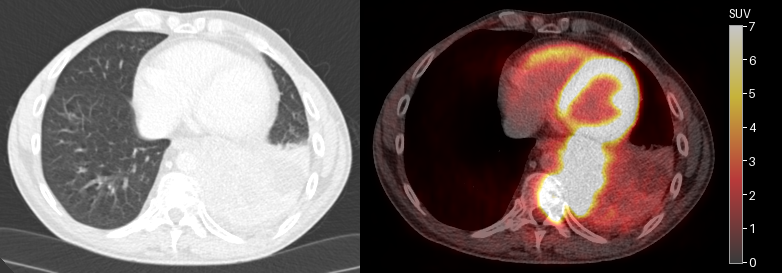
[18F]FDG PET/CT, axial view (lung window); left: CT; right: fused PET/CT.
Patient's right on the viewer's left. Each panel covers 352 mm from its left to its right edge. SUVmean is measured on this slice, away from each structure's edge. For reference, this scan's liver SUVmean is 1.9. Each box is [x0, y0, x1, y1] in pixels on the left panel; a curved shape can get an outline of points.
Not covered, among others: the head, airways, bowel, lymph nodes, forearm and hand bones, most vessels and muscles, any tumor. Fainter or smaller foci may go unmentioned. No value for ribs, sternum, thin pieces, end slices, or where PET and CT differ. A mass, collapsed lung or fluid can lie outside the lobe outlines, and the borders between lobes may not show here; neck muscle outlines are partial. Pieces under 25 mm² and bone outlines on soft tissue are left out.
Thoracic level.
Outlined structures:
- Right lower lobe: [41, 89, 170, 228]; SUVmean about 0.3, well below the liver
- Right middle lobe: [54, 31, 167, 102]; SUVmean about 0.4, well below the liver
- Left upper lobe: [265, 55, 308, 148]; SUVmean about 0.5, well below the liver
- Myocardium: outline 238,57 250,58 264,68 270,83 270,108 265,121 256,130 242,136 229,136 220,133 215,126 242,125 254,116 261,99 257,72 247,65 235,68 202,97 197,110 192,104 192,94 209,72; over SUV 7, where the scale ends
- Left atrium: [198, 114, 213, 125]
- Right atrium: [135, 69, 188, 128]; SUVmean about 1.4, below the liver
- Left ventricle: [198, 66, 260, 125]; SUVmean about 3.3, above the liver
- Right ventricle: [154, 42, 240, 97]; SUVmean about 2.9, above the liver
- Aorta: [175, 151, 197, 171]; SUVmean about 1.6, below the liver
- Inferior vena cava: [138, 117, 174, 137]
- Left deep back muscles: [180, 231, 230, 254]; SUVmean about 0.8
- Right deep back muscles: [126, 229, 170, 250]; SUVmean about 0.9
- Sternum: [174, 24, 195, 32]
- Vertebrae (parts of two levels): [145, 174, 205, 236] and [172, 231, 179, 248]; SUVmean about 1.5
- Right ribs: [49, 52, 70, 76] and [34, 94, 45, 114] and [32, 134, 39, 153] and [40, 183, 59, 213] and outline 153,199 157,208 143,227 122,236 106,236 109,232 135,222 147,211
- Left ribs: [267, 50, 274, 56] and [303, 92, 317, 117] and [314, 132, 324, 154] and [308, 172, 316, 196] and outline 201,205 215,224 244,242 228,241 209,230 197,213 and [275, 212, 299, 236]
An area of increased uptake lies in the chest, left of the midline, next to the spine, covering [173, 140, 257, 223]; peak over SUV 7, where the scale ends.